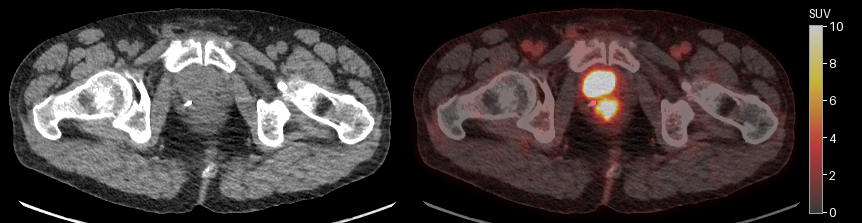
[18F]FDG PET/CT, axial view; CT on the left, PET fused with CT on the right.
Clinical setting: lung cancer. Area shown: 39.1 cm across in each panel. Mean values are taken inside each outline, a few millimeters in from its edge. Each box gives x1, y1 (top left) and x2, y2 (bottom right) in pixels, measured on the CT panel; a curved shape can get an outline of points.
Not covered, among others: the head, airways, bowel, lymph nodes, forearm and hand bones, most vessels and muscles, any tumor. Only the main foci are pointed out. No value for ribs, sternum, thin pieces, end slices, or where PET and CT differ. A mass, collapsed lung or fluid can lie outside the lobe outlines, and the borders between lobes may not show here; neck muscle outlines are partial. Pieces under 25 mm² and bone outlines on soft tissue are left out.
Pelvis.
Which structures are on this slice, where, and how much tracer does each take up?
Outlined structures:
- Urinary bladder: x1=175 y1=65 x2=216 y2=90; peak over SUV 10, where the scale ends
- Left femoral artery: x1=277 y1=41 x2=286 y2=52
- Right femoral artery: x1=118 y1=41 x2=127 y2=50
- Left femoral vein: x1=266 y1=46 x2=276 y2=57
- Right femoral vein: x1=127 y1=45 x2=137 y2=55
- Left gluteus maximus: x1=223 y1=146 x2=368 y2=197; SUVmean about 0.5
- Right gluteus maximus: x1=35 y1=141 x2=183 y2=197; SUVmean about 0.5
- Right gluteus medius: x1=29 y1=92 x2=35 y2=100
- Left iliopsoas: x1=288 y1=48 x2=334 y2=86; SUVmean about 0.6
- Right iliopsoas: x1=86 y1=44 x2=114 y2=65; SUVmean about 0.6
- Left ischium: x1=257 y1=99 x2=288 y2=147; SUVmean about 0.7
- Left pubic bone: x1=205 y1=41 x2=235 y2=72; SUVmean about 1.1
- Right acetabulum and ischium: x1=112 y1=71 x2=150 y2=143; SUVmean about 0.9
- Right pubic bone: x1=162 y1=40 x2=200 y2=71; SUVmean about 1.1
- Coccyx or lowest sacrum: x1=203 y1=164 x2=214 y2=177
- Left femur: x1=278 y1=77 x2=373 y2=143; SUVmean about 0.3
- Right femur: x1=33 y1=70 x2=132 y2=139; SUVmean about 0.4
Increased uptake in or close to the urinary bladder lies at x1=178 y1=69 x2=215 y2=120; peak over SUV 10, where the scale ends.